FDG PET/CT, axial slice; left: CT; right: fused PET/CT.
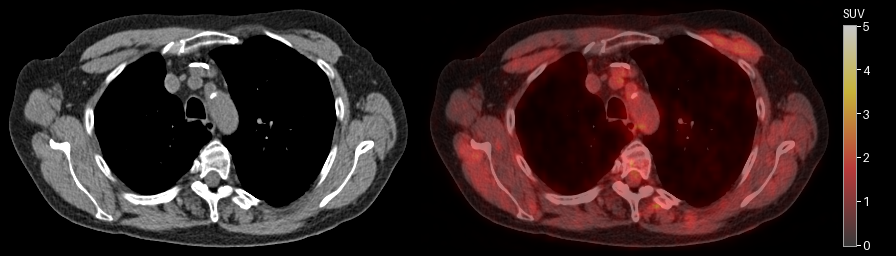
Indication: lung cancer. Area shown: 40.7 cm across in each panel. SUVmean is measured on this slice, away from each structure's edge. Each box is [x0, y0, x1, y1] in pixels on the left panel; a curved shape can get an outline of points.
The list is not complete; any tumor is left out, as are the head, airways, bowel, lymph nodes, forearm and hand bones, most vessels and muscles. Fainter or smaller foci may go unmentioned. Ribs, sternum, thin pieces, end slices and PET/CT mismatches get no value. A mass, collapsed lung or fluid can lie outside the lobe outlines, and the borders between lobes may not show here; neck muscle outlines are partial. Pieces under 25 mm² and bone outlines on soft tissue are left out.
Chest.
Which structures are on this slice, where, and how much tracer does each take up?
The left lower lobe is at [237, 167, 314, 205], SUVmean 0.4. Left upper lobe [214, 37, 334, 182]: SUVmean 0.4. Right upper lobe, [95, 54, 210, 193], SUVmean 0.4. The aorta is at [207, 95, 237, 131], SUVmean 1.4. The left deep back muscles are at [220, 201, 250, 222], SUVmean 1.3. Right deep back muscles [172, 194, 206, 219]: SUVmean 0.8. Left scapula at outline 363,141 371,141 373,144 358,156 355,167 342,188 325,204 320,205 322,200 344,181 353,166 356,148. The right scapula is at outline 51,140 69,144 70,162 77,180 96,204 111,217 110,219 96,215 96,206 77,185 66,154 53,148 50,145. The sternum is at [179, 31, 235, 51]. Vertebrae (parts of three levels), [201, 141, 226, 156] and [200, 155, 230, 179] and outline 195,181 205,184 212,194 231,191 230,194 216,201 216,220 212,220 209,203 191,187 and [218, 186, 231, 191] and [234, 197, 250, 208], SUVmean 1.5. Right ribs: [106, 66, 123, 82] and [86, 109, 93, 134] and [97, 155, 113, 180] and [191, 161, 198, 171] and [126, 188, 179, 203]. The left ribs are at [266, 32, 291, 46] and [318, 60, 333, 76] and [335, 100, 342, 119] and [318, 147, 336, 183] and [235, 189, 259, 205].